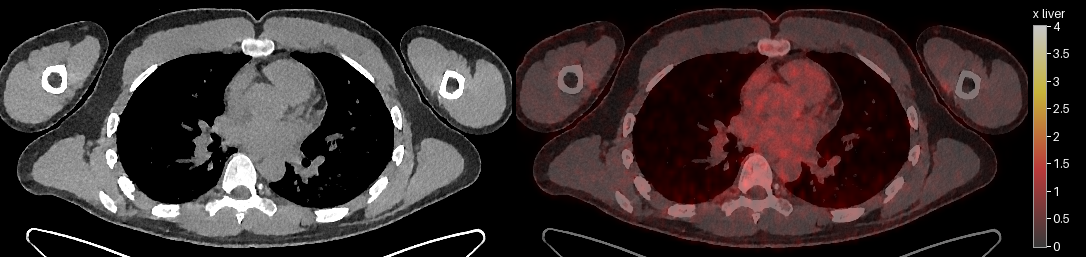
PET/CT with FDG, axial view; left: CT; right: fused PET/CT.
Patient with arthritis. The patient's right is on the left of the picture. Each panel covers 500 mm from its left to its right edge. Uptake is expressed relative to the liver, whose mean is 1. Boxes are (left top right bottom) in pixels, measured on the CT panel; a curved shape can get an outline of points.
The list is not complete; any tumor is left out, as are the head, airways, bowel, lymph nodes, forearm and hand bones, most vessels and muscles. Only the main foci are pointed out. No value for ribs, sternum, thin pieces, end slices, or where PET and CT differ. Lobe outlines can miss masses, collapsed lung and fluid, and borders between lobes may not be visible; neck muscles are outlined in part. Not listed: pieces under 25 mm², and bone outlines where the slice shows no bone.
Chest.
[{"structure": "left lower lobe", "location": "(270 158 381 208)", "uptake": "mean uptake 0.4 times the liver's"}, {"structure": "right lower lobe", "location": "(116 124 235 203)", "uptake": "mean uptake 0.3 times the liver's"}, {"structure": "right middle lobe", "location": "(120 83 223 140)", "uptake": "mean uptake 0.2 times the liver's"}, {"structure": "left upper lobe", "location": "(292 52 393 171)", "uptake": "mean uptake 0.3 times the liver's"}, {"structure": "right upper lobe", "location": "(143 52 249 99)", "uptake": "mean uptake 0.2 times the liver's"}, {"structure": "left atrium", "location": "(235 119 294 149)", "uptake": "mean uptake 0.9 times the liver's"}, {"structure": "right atrium", "location": "(228 76 245 103)"}, {"structure": "right ventricle", "location": "(264 61 314 101)", "uptake": "mean uptake 0.8 times the liver's"}, {"structure": "aorta", "location": "(244 84 283 115) and (259 156 284 181)", "uptake": "mean uptake 0.8 times the liver's"}, {"structure": "left deep back muscles", "location": "(244 210 294 232)", "uptake": "mean uptake 0.2 times the liver's"}, {"structure": "right deep back muscles", "location": "(189 208 236 232)", "uptake": "mean uptake 0.3 times the liver's"}, {"structure": "left humerus", "location": "(439 70 464 99)", "uptake": "mean uptake 0.1 times the liver's"}, {"structure": "right humerus", "location": "(41 64 66 92)", "uptake": "mean uptake 0.2 times the liver's"}, {"structure": "right scapula", "location": "(102 194 115 210)"}, {"structure": "sternum", "location": "(242 39 273 56)"}, {"structure": "vertebrae (parts of two levels)", "location": "(222 155 255 192) and (206 196 275 214) and (236 215 243 221)", "uptake": "mean uptake 0.9 times the liver's"}, {"structure": "right ribs", "location": "(131 65 156 90) and (107 113 117 135) and (106 150 116 167) and (118 176 133 198) and (152 205 181 217)"}, {"structure": "left ribs", "location": "(341 54 373 81) and (391 107 400 127) and (392 145 404 164) and (369 177 387 201) and (311 208 347 221)"}]